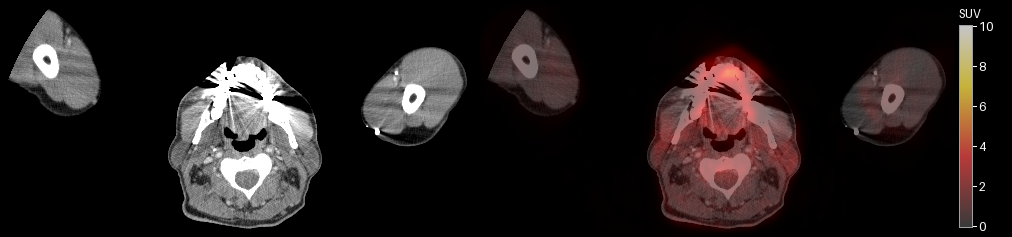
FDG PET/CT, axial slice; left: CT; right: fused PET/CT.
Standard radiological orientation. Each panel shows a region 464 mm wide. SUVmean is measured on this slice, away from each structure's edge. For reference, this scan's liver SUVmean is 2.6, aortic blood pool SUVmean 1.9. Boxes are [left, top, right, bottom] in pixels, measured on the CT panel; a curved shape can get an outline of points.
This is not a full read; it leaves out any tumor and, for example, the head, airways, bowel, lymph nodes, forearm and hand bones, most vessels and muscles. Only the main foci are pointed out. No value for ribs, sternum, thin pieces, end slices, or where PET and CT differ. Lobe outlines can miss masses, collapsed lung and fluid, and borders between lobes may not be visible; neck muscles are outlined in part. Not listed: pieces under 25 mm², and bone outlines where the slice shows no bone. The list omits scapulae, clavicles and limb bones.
Level of the upper cervical spine.
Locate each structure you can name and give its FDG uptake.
Outlined structures:
Cervical vertebra: [221, 153, 271, 197]; SUVmean about 1.9
There is a focus of increased uptake at the level of the upper neck, over 4 cm in front of the spine, near the midline (peak SUV 4.6 in this picture), at [241, 67, 260, 78].